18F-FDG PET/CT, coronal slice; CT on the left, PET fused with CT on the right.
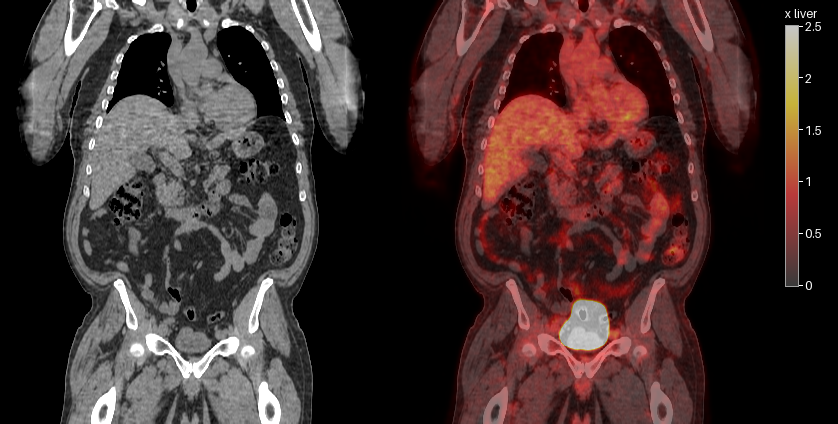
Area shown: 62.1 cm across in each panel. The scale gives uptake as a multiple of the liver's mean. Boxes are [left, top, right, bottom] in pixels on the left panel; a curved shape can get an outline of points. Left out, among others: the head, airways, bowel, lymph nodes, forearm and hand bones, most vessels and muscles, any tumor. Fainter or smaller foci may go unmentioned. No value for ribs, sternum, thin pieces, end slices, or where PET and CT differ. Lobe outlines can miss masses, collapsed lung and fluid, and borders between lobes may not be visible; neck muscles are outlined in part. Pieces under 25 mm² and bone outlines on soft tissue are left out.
The plane lies in the middle of the trunk.
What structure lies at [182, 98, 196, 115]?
Right atrium, mean uptake 0.9 times the liver's.
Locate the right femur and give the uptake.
At [91, 386, 114, 423] and [130, 343, 143, 357]; mean uptake 0.2 times the liver's.
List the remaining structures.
Myocardium: outline 232,83 241,84 248,88 254,99 254,115 242,127 216,127 213,121 214,118 218,122 229,124 240,120 245,113 246,101 240,91 236,89 220,91 222,86; mean uptake 0.8 times the liver's
Right ribs: [148, 24, 162, 33] and [127, 36, 136, 42] and [116, 54, 123, 63] and [110, 71, 117, 80] and [108, 86, 114, 93] and [102, 99, 107, 108] and [97, 116, 101, 127] and [89, 139, 94, 149] and [86, 165, 90, 173] and [84, 186, 88, 196]
Left clavicle: [205, 21, 208, 23]
Left thyroid lobe: [193, 9, 201, 20]
Left external iliac or femoral artery: [222, 326, 226, 333]
Left ribs: [222, 19, 237, 27] and [246, 26, 253, 33] and [262, 41, 268, 50] and [271, 60, 278, 70] and [278, 79, 283, 87] and [281, 94, 287, 102] and [285, 113, 290, 123] and [292, 133, 298, 143] and [297, 163, 301, 172] and [300, 191, 304, 200]
Right thyroid lobe: [179, 8, 192, 18]
Right middle lobe: [113, 77, 172, 106]; mean uptake 0.3 times the liver's
Left ilium: outline 266,278 270,278 272,284 262,295 257,315 258,325 250,333 251,311 258,299 262,281; mean uptake 0.5 times the liver's
Right iliac artery: [164, 317, 174, 322] and [177, 272, 184, 280]
Pancreas: [156, 180, 183, 209] and [209, 165, 229, 181]; mean uptake 0.5 times the liver's
Left hip bone: outline 229,336 236,336 239,340 235,352 229,355 213,355 200,378 197,378 193,370 194,362 201,360 218,341 224,340; mean uptake 0.6 times the liver's
Left iliopsoas: [230, 283, 259, 337] and [252, 351, 266, 382]; mean uptake 0.3 times the liver's
Right iliac or femoral vein: [158, 323, 167, 335]; mean uptake 0.8 times the liver's
Left atrium: [197, 92, 217, 115]; mean uptake 0.9 times the liver's
Left ventricle: [214, 90, 245, 123]; mean uptake 1.0 times the liver's
Left gluteus medius: [271, 295, 284, 333]; mean uptake 0.3 times the liver's
Left gluteus minimus: [260, 293, 274, 339]; mean uptake 0.3 times the liver's
Pulmonary artery: [200, 60, 219, 76]; mean uptake 0.8 times the liver's
Aorta: [181, 43, 206, 85] and [197, 88, 205, 95]; mean uptake 0.9 times the liver's
Left upper lobe: [216, 26, 282, 117]; mean uptake 0.2 times the liver's
Right ilium: outline 116,280 122,281 125,287 128,301 137,319 136,329 126,324 126,308 115,286; mean uptake 0.5 times the liver's
Right hip bone: outline 148,332 154,332 161,336 172,345 185,362 190,364 190,374 186,378 179,370 172,354 167,352 155,354 150,350 145,337; mean uptake 0.7 times the liver's
Right iliopsoas: [129, 293, 156, 331] and [117, 356, 132, 380]; mean uptake 0.4 times the liver's
Inferior vena cava: [180, 114, 196, 128]; mean uptake 0.9 times the liver's
Right humerus: [64, 0, 101, 55]; mean uptake 0.4 times the liver's
Left femur: [258, 381, 280, 423] and [241, 345, 254, 357]; mean uptake 0.2 times the liver's
Right lower lobe: [107, 99, 118, 112]
Left external iliac or femoral vein: [215, 328, 225, 339]; mean uptake 1.1 times the liver's
Right scapula: [106, 0, 116, 8]
Right gluteus minimus: [114, 293, 123, 325]; mean uptake 0.2 times the liver's
Gallbladder: [130, 154, 154, 172]; mean uptake 0.3 times the liver's
Stomach: [232, 131, 263, 158]; mean uptake 0.6 times the liver's
Left humerus: [291, 0, 320, 52]; mean uptake 0.4 times the liver's
Right upper lobe: [118, 34, 170, 80]; mean uptake 0.2 times the liver's
Urinary bladder: [175, 326, 210, 352]; peak over 2.5 x liver, where the scale ends
Right clavicle: [132, 0, 144, 5] and [177, 19, 182, 27]
Liver: [89, 96, 196, 209] and [203, 131, 241, 149]; here 1.0 times the whole liver's mean
Portal and splenic vein: [158, 150, 183, 175] and [203, 180, 210, 187]; mean uptake 0.7 times the liver's
Increased uptake in or close to the urinary bladder lies at [168, 300, 216, 348]; peak over 2.5 x liver, where the scale ends. The bladder's area of uptake on PET is larger than its outline on the CT.